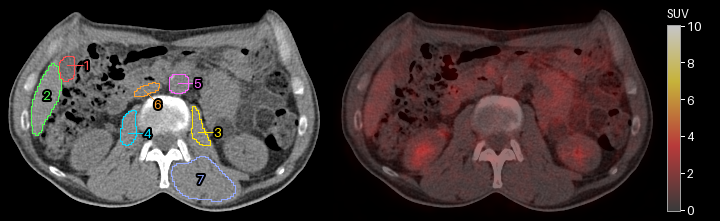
PET/CT with FDG, axial slice; CT on the left, PET fused with CT on the right.
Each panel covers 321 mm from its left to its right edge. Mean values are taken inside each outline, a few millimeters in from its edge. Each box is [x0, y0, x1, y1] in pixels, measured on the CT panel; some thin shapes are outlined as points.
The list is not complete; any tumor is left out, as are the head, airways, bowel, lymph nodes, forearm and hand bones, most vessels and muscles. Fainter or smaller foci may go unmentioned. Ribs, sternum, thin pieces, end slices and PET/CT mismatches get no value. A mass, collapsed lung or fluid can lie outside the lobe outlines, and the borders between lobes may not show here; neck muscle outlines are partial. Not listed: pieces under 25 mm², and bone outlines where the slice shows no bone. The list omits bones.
Abdominal level.
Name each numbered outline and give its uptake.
1: gallbladder, mean SUV 1.1
2: liver, mean SUV 1.4
3: left psoas muscle, mean SUV 0.7
4: right psoas muscle, mean SUV 0.8
5: aorta, mean SUV 1.1
6: IVC
7: left paraspinal muscles, mean SUV 0.6
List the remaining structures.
Left kidney: [223, 134, 267, 170]; mean SUV 1.5
Right kidney: [71, 130, 111, 169]; mean SUV 2.1
Right paraspinal muscles: [91, 160, 156, 198]; mean SUV 0.6